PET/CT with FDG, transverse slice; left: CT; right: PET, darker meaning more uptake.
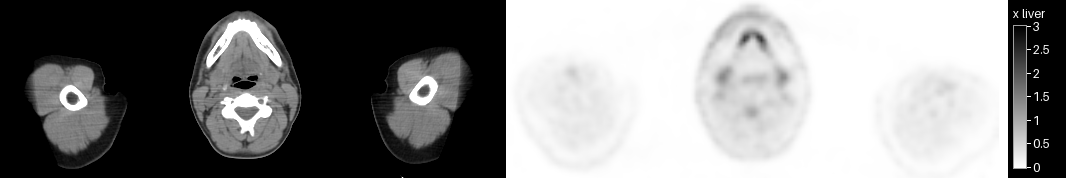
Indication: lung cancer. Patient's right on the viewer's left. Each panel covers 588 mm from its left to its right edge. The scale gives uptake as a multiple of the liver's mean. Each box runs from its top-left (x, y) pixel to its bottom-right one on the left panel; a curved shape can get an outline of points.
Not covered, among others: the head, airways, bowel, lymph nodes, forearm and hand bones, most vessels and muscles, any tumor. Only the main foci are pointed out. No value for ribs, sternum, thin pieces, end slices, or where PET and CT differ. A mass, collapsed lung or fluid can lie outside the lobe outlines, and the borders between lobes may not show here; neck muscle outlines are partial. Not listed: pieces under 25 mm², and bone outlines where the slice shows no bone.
Level of the middle cervical spine.
Outlined structures:
- Left humerus: (410, 77) to (436, 105); mean uptake 0.3 times the liver's
- Right humerus: (60, 85) to (86, 110); mean uptake 0.3 times the liver's
- Cervical vertebra: (221, 94) to (270, 135)
Focal uptake at the level of the middle of the neck, over 4 cm in front of the spine, near the midline, at (234, 32) to (259, 45): peak uptake 2.4 times the liver's mean.